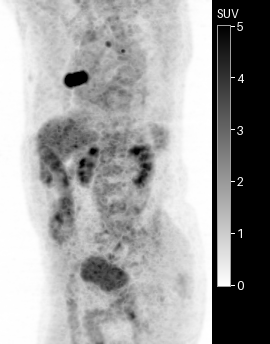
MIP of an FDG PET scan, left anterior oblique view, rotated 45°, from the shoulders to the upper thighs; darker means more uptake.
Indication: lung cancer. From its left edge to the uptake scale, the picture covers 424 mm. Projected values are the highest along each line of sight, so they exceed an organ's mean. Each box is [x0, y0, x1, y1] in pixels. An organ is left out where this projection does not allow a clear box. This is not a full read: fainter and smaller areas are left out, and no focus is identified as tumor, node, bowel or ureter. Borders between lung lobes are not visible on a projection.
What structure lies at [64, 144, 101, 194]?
Right kidney, peak over SUV 5, where the scale ends.
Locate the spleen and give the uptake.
At [124, 119, 168, 158]; projected value about SUV 1.6.
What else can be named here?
Liver: [31, 117, 103, 171]; projected value about SUV 2.8
Left kidney: [121, 143, 157, 195]; peak over SUV 5, where the scale ends
Urinary bladder: [79, 257, 132, 296]; peak SUV 4.5 in this picture
An area of increased uptake lies in the chest, right of the midline, covering [62, 70, 90, 89]; peak over SUV 5, where the scale ends. A focus of increased uptake lies in the right lung field, in or next to the right upper lobe, at [104, 41, 111, 47]; peak SUV 4.0 in this picture.